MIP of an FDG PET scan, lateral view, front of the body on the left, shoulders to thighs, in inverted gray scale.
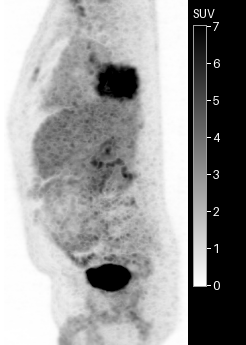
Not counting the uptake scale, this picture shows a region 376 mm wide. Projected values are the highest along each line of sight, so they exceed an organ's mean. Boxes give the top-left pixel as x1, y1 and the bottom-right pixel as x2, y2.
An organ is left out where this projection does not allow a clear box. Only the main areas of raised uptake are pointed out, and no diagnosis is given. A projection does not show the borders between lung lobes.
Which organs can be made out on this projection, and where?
The heart is at x1=40 y1=68 x2=96 y2=117, peak SUV 4.6 in this picture. Liver, x1=27 y1=94 x2=139 y2=191, projected value about SUV 3.4. The urinary bladder is at x1=83 y1=262 x2=128 y2=293, peak above SUV 7, the top of the scale. Kidney region, x1=82 y1=131 x2=122 y2=200, peak SUV 6.4 in this picture.
Increased uptake at the level of the chest covers x1=91 y1=61 x2=139 y2=104 (peak above SUV 7, the top of the scale). Focal uptake at the level of the chest, at x1=88 y1=52 x2=96 y2=63: peak SUV 5.3 in this picture. A focus of increased uptake lies at the level of the lower neck, at x1=77 y1=5 x2=84 y2=17; peak SUV 4.7 in this picture.
Further increased uptake at x1=81 y1=257 x2=88 y2=266 (peak SUV 5.3 in this picture) lies outside the named organs, though on this projection it may overlap them. There is also increased uptake at x1=105 y1=158 x2=124 y2=169, x1=120 y1=166 x2=133 y2=181, x1=121 y1=269 x2=133 y2=290 and x1=91 y1=184 x2=97 y2=188 on this projection (highest among them: peak above SUV 7, the top of the scale).